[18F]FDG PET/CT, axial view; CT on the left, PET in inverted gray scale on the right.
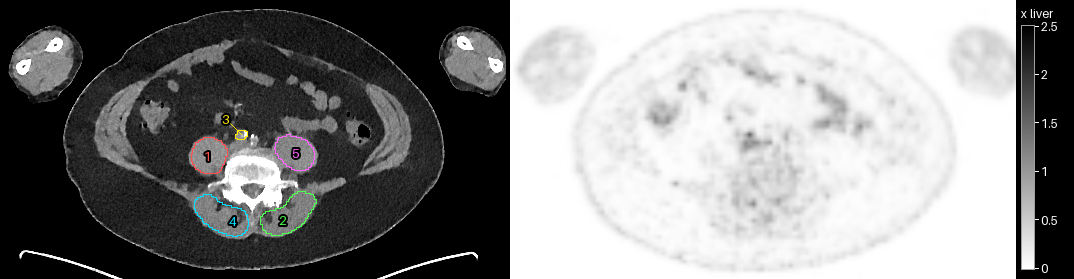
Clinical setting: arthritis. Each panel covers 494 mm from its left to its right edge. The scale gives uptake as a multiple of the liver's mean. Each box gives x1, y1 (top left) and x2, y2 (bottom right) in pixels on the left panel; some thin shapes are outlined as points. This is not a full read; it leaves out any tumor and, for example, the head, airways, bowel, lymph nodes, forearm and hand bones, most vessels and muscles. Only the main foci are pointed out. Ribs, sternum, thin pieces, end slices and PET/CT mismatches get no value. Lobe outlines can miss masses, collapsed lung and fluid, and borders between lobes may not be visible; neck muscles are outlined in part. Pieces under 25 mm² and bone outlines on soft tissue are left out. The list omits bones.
Abdomen.
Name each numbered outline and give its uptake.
1: right psoas, mean uptake 0.1 times the liver's
2: left deep back muscles, mean uptake 0.2 times the liver's
3: right common iliac artery
4: right deep back muscles, mean uptake 0.3 times the liver's
5: left psoas, mean uptake 0.2 times the liver's
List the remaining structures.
Left common iliac artery: x1=251 y1=134 x2=259 y2=144
Left common iliac vein: x1=242 y1=142 x2=248 y2=146
Right common iliac vein: x1=229 y1=140 x2=241 y2=150